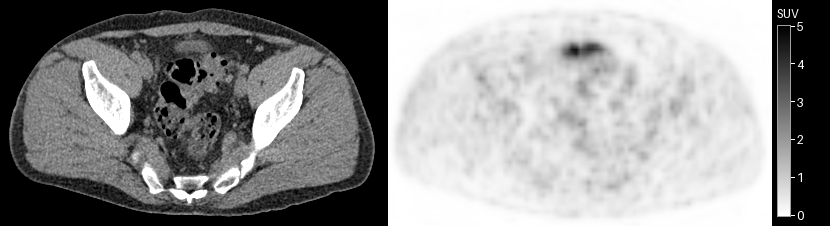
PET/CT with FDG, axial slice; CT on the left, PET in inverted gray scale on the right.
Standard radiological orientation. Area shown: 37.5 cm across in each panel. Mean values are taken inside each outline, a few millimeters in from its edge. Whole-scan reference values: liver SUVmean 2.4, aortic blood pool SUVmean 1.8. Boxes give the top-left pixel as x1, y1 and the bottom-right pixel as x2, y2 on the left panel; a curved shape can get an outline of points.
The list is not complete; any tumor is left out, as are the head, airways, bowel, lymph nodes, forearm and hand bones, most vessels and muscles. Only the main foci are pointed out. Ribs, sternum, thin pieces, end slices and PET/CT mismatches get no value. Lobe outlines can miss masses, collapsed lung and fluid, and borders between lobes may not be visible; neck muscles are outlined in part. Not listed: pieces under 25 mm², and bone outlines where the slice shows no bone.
Pelvis.
[{"structure": "left iliac artery", "location": "x1=239 y1=64 x2=249 y2=72"}, {"structure": "right iliac artery", "location": "x1=131 y1=50 x2=140 y2=60"}, {"structure": "left iliac vein", "location": "x1=234 y1=75 x2=246 y2=95"}, {"structure": "right iliac vein", "location": "x1=137 y1=58 x2=152 y2=78"}, {"structure": "left gluteus maximus", "location": "outline 347,147 350,166 340,177 271,189 246,202 234,203 231,200 234,189 270,167 323,160", "uptake": "mean SUV 0.5"}, {"structure": "right gluteus maximus", "location": "x1=30 y1=138 x2=147 y2=199", "uptake": "mean SUV 0.4"}, {"structure": "left gluteus medius", "location": "x1=273 y1=73 x2=352 y2=157", "uptake": "mean SUV 0.5"}, {"structure": "right gluteus medius", "location": "x1=27 y1=70 x2=86 y2=143", "uptake": "mean SUV 0.6"}, {"structure": "left gluteus minimus", "location": "outline 314,70 324,75 320,105 306,123 285,131 307,100 308,76", "uptake": "mean SUV 0.7"}, {"structure": "right gluteus minimus", "location": "outline 65,63 75,66 79,92 103,121 104,128 80,117 62,100 59,70", "uptake": "mean SUV 0.6"}, {"structure": "left iliopsoas muscle", "location": "x1=247 y1=47 x2=312 y2=100", "uptake": "mean SUV 0.5"}, {"structure": "right iliopsoas muscle", "location": "x1=76 y1=41 x2=138 y2=91", "uptake": "mean SUV 0.7"}, {"structure": "left iliac bone", "location": "x1=253 y1=67 x2=304 y2=149 and x1=242 y1=153 x2=253 y2=175", "uptake": "mean SUV 1.1"}, {"structure": "right iliac bone", "location": "x1=82 y1=61 x2=129 y2=134", "uptake": "mean SUV 1.0"}, {"structure": "sacrum", "location": "x1=168 y1=176 x2=207 y2=202 and x1=214 y1=167 x2=240 y2=192 and x1=142 y1=164 x2=164 y2=192", "uptake": "mean SUV 0.9"}]
There is increased uptake at x1=183 y1=48 x2=189 y2=53 (SUV up to 4.6 here).